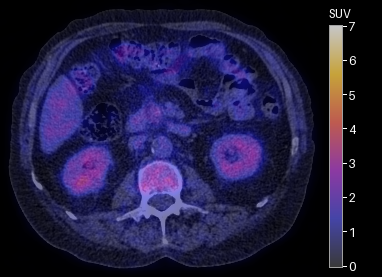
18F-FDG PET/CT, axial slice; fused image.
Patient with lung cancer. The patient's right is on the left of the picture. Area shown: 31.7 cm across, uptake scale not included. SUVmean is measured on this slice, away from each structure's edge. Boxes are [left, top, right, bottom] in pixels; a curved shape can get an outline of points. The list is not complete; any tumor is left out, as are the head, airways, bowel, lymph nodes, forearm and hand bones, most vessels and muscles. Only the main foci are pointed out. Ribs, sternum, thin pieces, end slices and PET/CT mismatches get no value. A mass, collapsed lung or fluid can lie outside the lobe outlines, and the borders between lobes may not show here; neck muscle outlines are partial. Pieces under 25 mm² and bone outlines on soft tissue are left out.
The slice passes through the abdomen.
The left kidney is at [209, 134, 261, 179], SUVmean about 2.2. Right kidney, [63, 146, 110, 193], SUVmean about 2.4. Liver, [39, 76, 82, 152], SUVmean about 1.8. The pancreas is at [149, 108, 158, 119]. Aorta, [151, 136, 172, 156], SUVmean about 1.5. Inferior vena cava at [128, 136, 144, 149]. Left deep back muscles [171, 213, 241, 249]: SUVmean about 0.7. Right deep back muscles, [89, 222, 159, 249], SUVmean about 0.8. Left psoas, [185, 168, 212, 199], SUVmean about 0.9. Right psoas [114, 173, 133, 204]: SUVmean about 0.8. Vertebra, outline 154,160 176,166 182,180 179,199 204,211 180,207 178,213 169,213 164,220 165,244 158,216 152,213 140,215 138,221 133,216 117,219 142,204 139,171, SUVmean about 2.4. The right ribs are at [31, 173, 41, 189] and [66, 211, 75, 218]. Left ribs: [291, 137, 298, 153] and [257, 199, 267, 206].